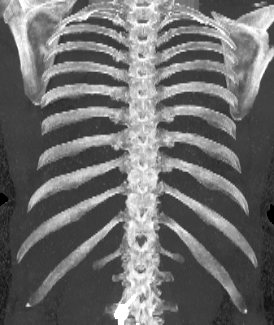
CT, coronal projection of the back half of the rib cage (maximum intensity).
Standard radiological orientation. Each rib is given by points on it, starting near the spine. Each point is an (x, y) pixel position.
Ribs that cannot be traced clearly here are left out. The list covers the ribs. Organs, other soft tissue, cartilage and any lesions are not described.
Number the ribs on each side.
Right 1st rib: (114, 6) (93, 6)
Left 1st rib: (172, 8) (193, 10)
Right 2nd rib: (114, 18) (94, 15) (71, 18)
Left 2nd rib: (172, 17) (214, 23)
Right 3rd rib: (113, 33) (93, 28) (72, 29)
Left 3rd rib: (172, 32) (193, 28) (213, 32)
Right 4th rib: (113, 53) (92, 46) (72, 45)
Left 4th rib: (171, 52) (192, 45) (213, 46)
Right 5th rib: (113, 72) (92, 66) (71, 66)
Left 5th rib: (171, 68) (192, 64) (213, 65)
Right 6th rib: (113, 92) (92, 89) (71, 91)
Left 6th rib: (171, 90) (192, 87) (213, 89)
Right 7th rib: (113, 114) (92, 111) (71, 117)
Left 7th rib: (171, 113) (192, 110) (212, 119)
Right 8th rib: (113, 140) (92, 141) (72, 149)
Left 8th rib: (171, 139) (192, 139) (213, 149)
Right 9th rib: (114, 164) (93, 171) (72, 180)
Left 9th rib: (172, 163) (193, 170) (213, 181)
Right 10th rib: (113, 191) (92, 202) (71, 214)
Left 10th rib: (172, 191) (192, 203) (212, 218)
Right 11th rib: (112, 223) (91, 243) (70, 261)
Left 11th rib: (170, 223) (191, 243) (212, 265)
Right 12th rib: (112, 256)
Left 12th rib: (170, 254)